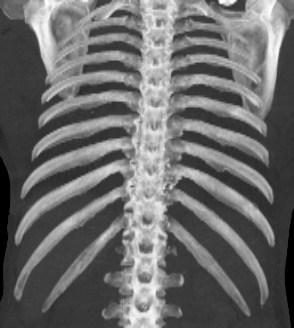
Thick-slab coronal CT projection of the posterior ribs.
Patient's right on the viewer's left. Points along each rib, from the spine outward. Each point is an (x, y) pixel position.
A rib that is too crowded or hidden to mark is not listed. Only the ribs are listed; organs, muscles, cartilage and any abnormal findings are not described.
Right 3rd rib: (128, 22)
Right 4th rib: (127, 38) (106, 38)
Right 5th rib: (126, 59) (105, 56) (85, 61)
Right 6th rib: (126, 78) (105, 75) (84, 79)
Right 7th rib: (126, 98) (105, 97) (84, 102)
Right 8th rib: (124, 122) (103, 123) (82, 129)
Right 9th rib: (122, 144) (101, 149) (79, 156)
Right 10th rib: (120, 166) (98, 175) (77, 186)
Right 11th rib: (118, 192) (96, 206) (74, 220)
Right 12th rib: (115, 226) (94, 248) (72, 272)
Left 1st rib: (188, 3) (208, 7)
Left 2nd rib: (188, 12)
Left 3rd rib: (187, 26) (207, 26)
Left 4th rib: (185, 43) (206, 40) (225, 47)
Left 5th rib: (184, 61) (205, 57) (226, 63)
Left 6th rib: (184, 81) (205, 79) (226, 85)
Left 7th rib: (184, 101) (205, 103) (225, 109)
Left 8th rib: (182, 125) (203, 127) (223, 136)
Left 9th rib: (180, 147) (201, 150) (220, 162)
Left 10th rib: (178, 171) (198, 177) (218, 190)
Left 11th rib: (176, 194) (196, 207) (216, 222)
Left 12th rib: (174, 227) (194, 247) (214, 268)